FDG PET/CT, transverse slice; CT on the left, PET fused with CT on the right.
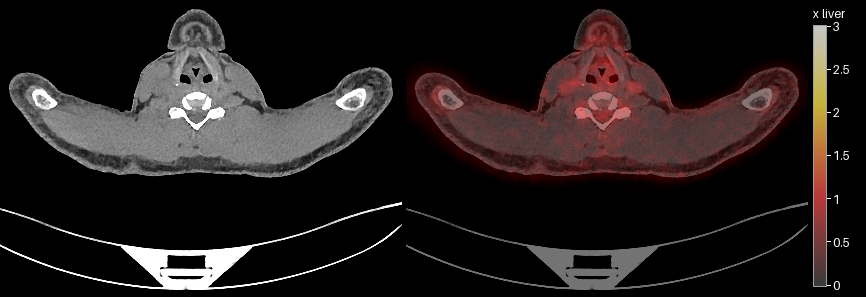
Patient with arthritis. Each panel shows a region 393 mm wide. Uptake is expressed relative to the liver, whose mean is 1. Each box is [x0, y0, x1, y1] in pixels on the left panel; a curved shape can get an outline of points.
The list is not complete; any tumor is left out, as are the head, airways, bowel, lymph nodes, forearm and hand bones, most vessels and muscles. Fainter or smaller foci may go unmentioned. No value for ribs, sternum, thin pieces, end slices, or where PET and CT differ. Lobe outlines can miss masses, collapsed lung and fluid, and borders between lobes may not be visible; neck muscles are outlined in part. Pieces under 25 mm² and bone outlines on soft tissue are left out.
Level of the middle cervical spine.
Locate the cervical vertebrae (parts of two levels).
At [189, 91, 204, 96] and outline 183,97 187,97 195,107 210,97 213,99 211,107 224,108 224,113 205,122 195,133 184,119 169,115 169,108 182,107.
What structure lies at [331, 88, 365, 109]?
Left clavicle, mean uptake 0.1 times the liver's.
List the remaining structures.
Right clavicle: [33, 88, 62, 107]; mean uptake 0.2 times the liver's
Left deep back muscles (part): [205, 131, 217, 144]